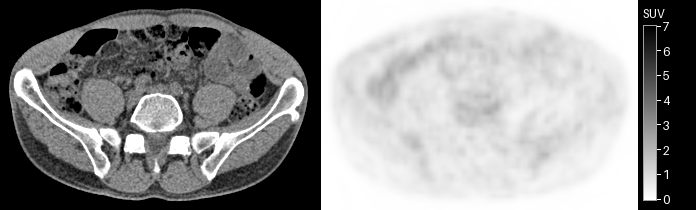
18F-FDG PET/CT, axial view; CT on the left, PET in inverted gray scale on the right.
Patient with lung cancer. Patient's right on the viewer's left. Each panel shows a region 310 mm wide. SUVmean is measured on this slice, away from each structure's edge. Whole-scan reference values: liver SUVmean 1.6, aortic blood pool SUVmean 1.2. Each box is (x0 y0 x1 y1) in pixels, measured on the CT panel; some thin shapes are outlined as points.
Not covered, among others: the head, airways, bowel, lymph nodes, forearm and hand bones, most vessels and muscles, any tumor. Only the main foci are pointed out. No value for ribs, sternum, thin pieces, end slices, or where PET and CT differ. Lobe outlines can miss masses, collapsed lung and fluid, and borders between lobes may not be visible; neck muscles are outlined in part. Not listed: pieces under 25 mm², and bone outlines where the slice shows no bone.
Pelvic level.
| Structure | Location | Uptake |
|---|---|---|
| left common iliac artery | (170 82 183 94) | - |
| right iliac artery | (134 75 149 87) | - |
| left iliac vein | (145 84 178 95) | - |
| right iliac vein | (127 88 141 106) | - |
| left paraspinal muscles | (164 159 201 191) | mean SUV 0.6 |
| right paraspinal muscles | (111 155 150 189) | mean SUV 0.6 |
| left gluteus medius | outline 285,115 289,116 290,126 266,152 238,168 222,169 237,147 | mean SUV 0.6 |
| right gluteus medius | outline 23,105 33,108 70,136 86,153 89,161 86,168 54,154 36,137 23,114 | mean SUV 0.7 |
| left psoas muscle | (193 84 232 123) | mean SUV 0.6 |
| left iliacus muscle | outline 270,101 272,104 269,109 258,120 235,131 222,131 224,125 244,118 | - |
| right psoas muscle | (82 79 123 120) | mean SUV 0.8 |
| right iliacus muscle | (59 108 92 124) | - |
| left iliac bone | outline 291,76 303,85 303,97 295,107 296,117 281,115 237,143 208,180 200,165 213,154 222,133 241,132 260,121 270,111 282,85 | mean SUV 1.1 |
| right iliac bone | outline 23,67 32,72 39,92 57,115 73,124 95,128 101,141 99,149 109,161 109,169 103,177 94,172 87,150 73,135 17,94 14,76 | mean SUV 1.1 |
| sacrum | (176 132 218 152) and (99 128 119 148) and (127 135 138 143) | mean SUV 1.1 |
| vertebra | (131 93 181 131) and (130 142 144 152) and (170 142 184 154) and (154 162 158 171) | mean SUV 1.5 |